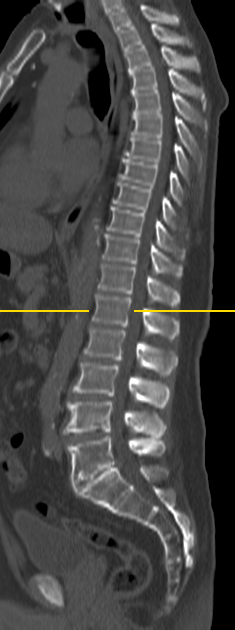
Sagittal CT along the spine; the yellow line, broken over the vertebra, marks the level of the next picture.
The slice is at L1.
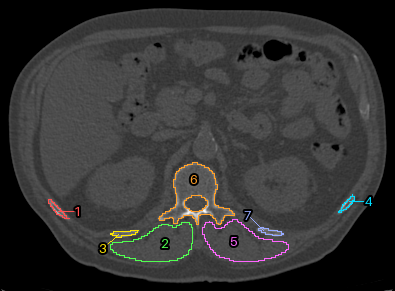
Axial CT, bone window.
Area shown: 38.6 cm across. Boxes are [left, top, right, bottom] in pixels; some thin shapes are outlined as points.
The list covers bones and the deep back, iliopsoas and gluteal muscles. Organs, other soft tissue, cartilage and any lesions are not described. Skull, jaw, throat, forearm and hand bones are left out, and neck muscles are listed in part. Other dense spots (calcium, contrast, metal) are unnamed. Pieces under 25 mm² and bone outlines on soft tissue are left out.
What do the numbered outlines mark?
1: right 11th rib
2: right deep back muscles
3: right 12th rib
4: left 11th rib
5: left deep back muscles
6: L1 vertebra
7: left 12th rib
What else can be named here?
Left 10th rib: [359, 105, 368, 117]
Right psoas: [162, 190, 169, 203]